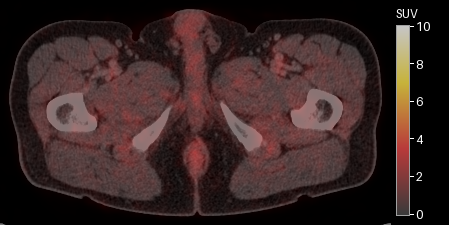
18F-FDG PET/CT, transverse slice; PET fused with CT.
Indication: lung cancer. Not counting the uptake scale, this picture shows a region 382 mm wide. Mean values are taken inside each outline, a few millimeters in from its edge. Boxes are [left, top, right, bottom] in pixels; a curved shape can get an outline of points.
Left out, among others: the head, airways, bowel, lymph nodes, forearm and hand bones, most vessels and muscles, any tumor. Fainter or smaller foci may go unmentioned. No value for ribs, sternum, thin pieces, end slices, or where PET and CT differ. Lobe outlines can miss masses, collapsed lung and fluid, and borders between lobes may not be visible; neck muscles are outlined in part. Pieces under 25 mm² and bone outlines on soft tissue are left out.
Pelvis.
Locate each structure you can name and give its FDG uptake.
Structures:
Left gluteus maximus: [233, 142, 344, 196]; SUVmean 0.7
Right gluteus maximus: [46, 143, 158, 196]; SUVmean 0.7
Left iliopsoas: [293, 77, 304, 88]
Left inferior pubic (ischiopubic) ramus and ischium: outline 220,103 226,105 240,122 261,135 258,147 248,150 239,141; SUVmean 0.6
Right inferior pubic (ischiopubic) ramus and ischium: outline 168,108 166,122 158,136 144,150 137,148 133,144 134,137 156,122; SUVmean 0.9
Left femur: [291, 89, 342, 130]; SUVmean 0.8
Right femur: [46, 93, 96, 131]; SUVmean 0.6